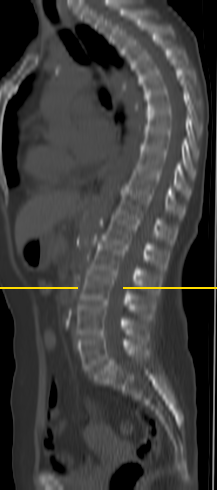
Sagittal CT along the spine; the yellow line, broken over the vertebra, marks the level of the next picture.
The line runs through the body of L3.
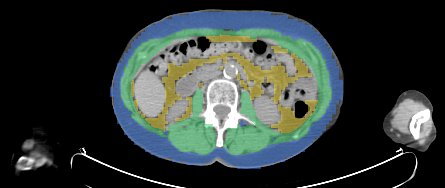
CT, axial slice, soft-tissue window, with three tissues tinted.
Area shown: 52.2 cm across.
Tissue areas on this L3 slice:
Green: skeletal muscle, 100 cm²
Yellow: visceral fat, 54 cm²
Blue: subcutaneous fat, 109 cm²